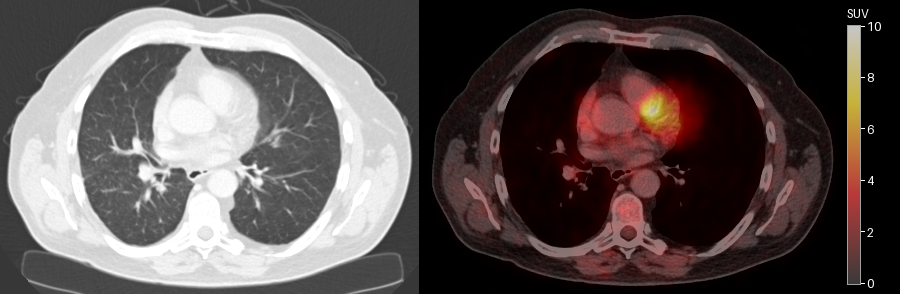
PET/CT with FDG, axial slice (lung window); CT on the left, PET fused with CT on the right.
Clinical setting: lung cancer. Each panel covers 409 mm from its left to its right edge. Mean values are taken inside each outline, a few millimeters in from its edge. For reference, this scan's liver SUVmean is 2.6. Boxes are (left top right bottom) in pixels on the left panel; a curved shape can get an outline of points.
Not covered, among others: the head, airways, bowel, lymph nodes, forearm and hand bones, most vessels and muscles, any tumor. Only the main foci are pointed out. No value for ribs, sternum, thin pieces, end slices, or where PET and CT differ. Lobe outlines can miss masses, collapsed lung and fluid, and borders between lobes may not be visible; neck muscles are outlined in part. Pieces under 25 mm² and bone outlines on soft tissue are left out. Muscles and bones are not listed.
The slice passes through the chest.
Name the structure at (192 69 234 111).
Right ventricle, SUVmean 2.4, similar to the liver.
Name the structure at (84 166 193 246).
Right lower lobe, SUVmean 0.4, well below the liver.
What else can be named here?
Right upper lobe: (81 44 190 119); SUVmean 0.2, well below the liver
Right atrium: (152 89 170 129); SUVmean 3.1, above the liver
Left atrium: (181 135 230 163); SUVmean 1.8, below the liver
Aorta: (169 98 213 134) and (208 169 236 197); SUVmean 1.8, below the liver
Left lower lobe: (229 152 340 245); SUVmean 0.4, well below the liver
Left upper lobe: (201 47 340 162); SUVmean 0.7, well below the liver
Right middle lobe: (78 98 153 177); SUVmean 0.5, well below the liver